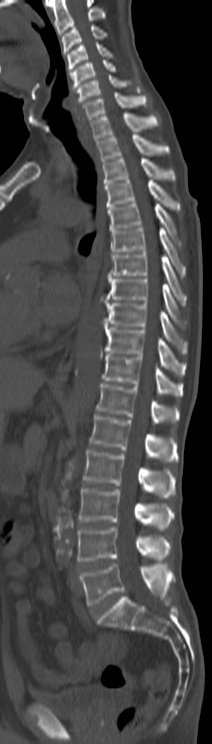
CT, side view through the middle of the spine, bone window.
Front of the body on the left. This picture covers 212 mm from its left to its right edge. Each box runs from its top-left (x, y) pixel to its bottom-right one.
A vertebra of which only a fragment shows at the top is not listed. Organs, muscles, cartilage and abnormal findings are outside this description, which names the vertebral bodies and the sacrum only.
Vertebral bodies, top to bottom:
- C2: (51, 0) to (72, 35) (only partly shown)
- C3: (63, 31) to (80, 46)
- C4: (67, 48) to (86, 64)
- C5: (72, 65) to (94, 82)
- C6: (78, 82) to (99, 98)
- C7: (86, 100) to (103, 116)
- T1: (91, 118) to (110, 137)
- T2: (98, 139) to (119, 158)
- T3: (104, 161) to (127, 181)
- T4: (106, 183) to (133, 204)
- T5: (108, 205) to (139, 227)
- T6: (111, 231) to (144, 251)
- T7: (114, 255) to (147, 275)
- T8: (109, 279) to (147, 299)
- T9: (109, 304) to (146, 326)
- T10: (106, 327) to (144, 353)
- T11: (105, 357) to (141, 382)
- T12: (98, 384) to (134, 413)
- L1: (90, 417) to (130, 446)
- L2: (84, 450) to (122, 482)
- L3: (80, 489) to (118, 520)
- L4: (78, 528) to (116, 560)
- L5: (81, 565) to (122, 603)
- Sacrum and coccyx: (98, 597) to (193, 731)